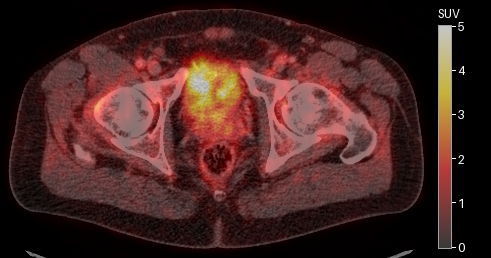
PET/CT with FDG, transverse slice; fused image.
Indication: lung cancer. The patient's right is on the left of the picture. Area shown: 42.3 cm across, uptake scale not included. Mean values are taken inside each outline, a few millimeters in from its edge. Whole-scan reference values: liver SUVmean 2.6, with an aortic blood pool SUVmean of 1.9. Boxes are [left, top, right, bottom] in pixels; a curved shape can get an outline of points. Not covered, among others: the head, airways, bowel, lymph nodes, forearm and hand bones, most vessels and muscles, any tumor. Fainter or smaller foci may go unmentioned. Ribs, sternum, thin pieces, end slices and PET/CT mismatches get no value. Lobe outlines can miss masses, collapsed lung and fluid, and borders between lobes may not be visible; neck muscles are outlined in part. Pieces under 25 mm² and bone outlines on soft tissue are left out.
Pelvic level.
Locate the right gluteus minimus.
At [74, 119, 86, 144].
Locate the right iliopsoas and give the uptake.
At [92, 52, 136, 79]; SUVmean about 0.6.
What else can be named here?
Coccyx or lowest sacrum: [215, 191, 220, 199]
Left femoral vein: [272, 56, 286, 71]
Left iliopsoas: [303, 52, 342, 85]; SUVmean about 0.9
Right external iliac or femoral vein: [147, 62, 160, 75]
Right gluteus medius: [47, 102, 77, 156]; SUVmean about 0.9
Left femoral artery: [289, 56, 296, 62]
Left acetabulum, superior pubic ramus and ischium: outline 241,66 272,79 294,80 296,84 291,86 290,93 274,103 274,115 284,126 317,137 317,141 287,158 271,172 266,172 271,150 266,105 247,87 238,71; SUVmean about 0.9
Left femur: [281, 82, 376, 163]; SUVmean about 0.8
Left gluteus maximus: [241, 154, 388, 216]; SUVmean about 0.6
Right external iliac or femoral artery: [135, 59, 145, 67]
Urinary bladder: [180, 62, 243, 119]; peak over SUV 5, where the scale ends
Right gluteus maximus: [46, 156, 193, 218]; SUVmean about 0.5
Right femur: [94, 86, 153, 139] and [77, 147, 89, 159]; SUVmean about 0.7
Right hip bone around the acetabulum: outline 181,68 188,71 188,76 179,95 166,109 163,120 163,155 170,166 170,173 164,173 146,159 127,153 115,145 114,140 118,136 133,136 142,131 151,119 151,106 151,122 154,122 157,105 144,95 149,104 135,90 135,85 170,79; SUVmean about 1.1
On PET there is increased uptake at [190, 69, 209, 103] and [219, 90, 227, 96], in or next to the urinary bladder (brightest of these: peak over SUV 5, where the scale ends).